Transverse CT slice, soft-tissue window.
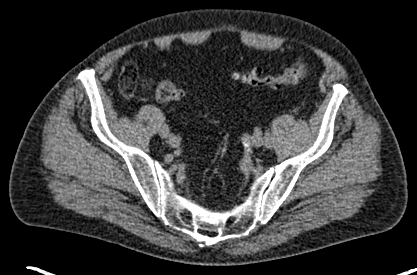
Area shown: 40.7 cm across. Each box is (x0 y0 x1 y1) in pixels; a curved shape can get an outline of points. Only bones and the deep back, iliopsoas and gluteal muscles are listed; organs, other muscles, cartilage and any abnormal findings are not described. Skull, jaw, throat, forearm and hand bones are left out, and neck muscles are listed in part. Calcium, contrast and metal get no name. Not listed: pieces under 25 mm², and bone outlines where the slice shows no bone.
Pelvic level.
The left iliac bone is at outline 335,84 342,84 346,94 337,107 328,148 300,170 285,199 265,223 261,222 261,201 272,182 272,170 315,142. Right iliac bone at outline 87,69 94,72 95,86 109,129 124,143 142,150 155,164 160,189 159,211 153,212 147,205 123,156 103,142 93,129 89,95 78,77. The sacrum is at outline 156,166 168,173 176,195 215,213 231,212 245,203 256,179 266,172 271,173 260,198 259,219 245,235 227,237 209,245 196,240 188,232 173,228 161,217 161,184. The left gluteus maximus is at outline 350,189 366,192 365,202 356,211 309,226 274,245 250,248 252,238 307,201. Right gluteus maximus at outline 52,176 115,193 132,206 149,213 171,242 160,245 117,223 64,205 53,197 47,185 47,179. Left gluteus medius at (296 112 377 195). Right gluteus medius: (43 99 134 189). The left gluteus minimus is at outline 344,98 356,107 351,126 339,148 312,166 332,142 335,116. The right gluteus minimus is at outline 78,89 85,96 92,129 114,154 90,142 79,128 73,106 73,93. The left iliopsoas muscle is at (270 92 331 157). Right iliopsoas muscle at (103 96 162 148).